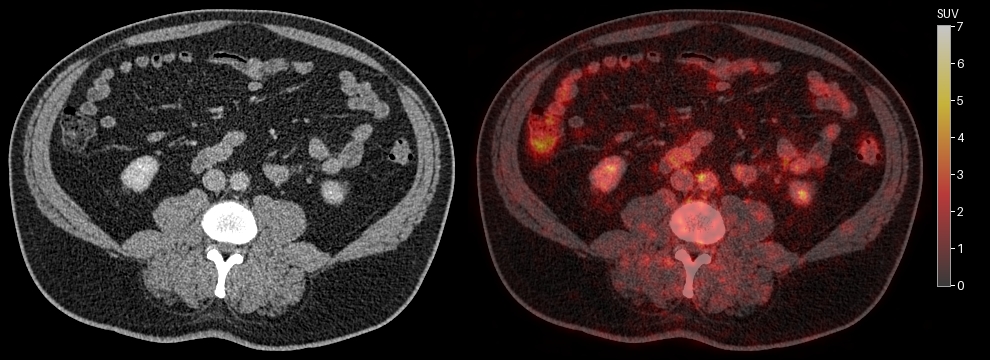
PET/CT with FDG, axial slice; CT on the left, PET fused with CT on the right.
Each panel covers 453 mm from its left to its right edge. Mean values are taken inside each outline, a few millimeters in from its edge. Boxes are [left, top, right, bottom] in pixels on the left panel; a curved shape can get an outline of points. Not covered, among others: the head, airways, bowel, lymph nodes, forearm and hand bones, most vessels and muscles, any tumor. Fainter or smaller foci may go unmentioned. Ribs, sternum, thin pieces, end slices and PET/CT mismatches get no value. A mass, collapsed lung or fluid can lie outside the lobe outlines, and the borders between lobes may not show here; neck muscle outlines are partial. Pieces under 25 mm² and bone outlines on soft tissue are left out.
Abdomen.
Anatomy and uptake:
Left kidney: [322, 181, 346, 201]
Right kidney: [121, 156, 158, 191]; mean SUV 2.6
Aorta: [230, 172, 249, 189]; mean SUV 2.5
IVC: [202, 169, 224, 191]; mean SUV 1.7
Left paraspinal muscles: [230, 259, 300, 311]; mean SUV 1.0
Right paraspinal muscles: [147, 253, 215, 305]; mean SUV 0.9
Left psoas muscle: [256, 198, 303, 248]; mean SUV 0.9
Right psoas muscle: [154, 190, 206, 240]; mean SUV 0.9
Vertebra: [202, 202, 255, 243] and outline 211,250 215,250 224,262 234,255 240,255 243,259 240,263 233,263 224,275 224,294 221,297 214,292 219,282 219,270 214,261 207,257
There is also increased uptake at [67, 142, 75, 148] (SUV up to 4.6 here), outside the named organs.